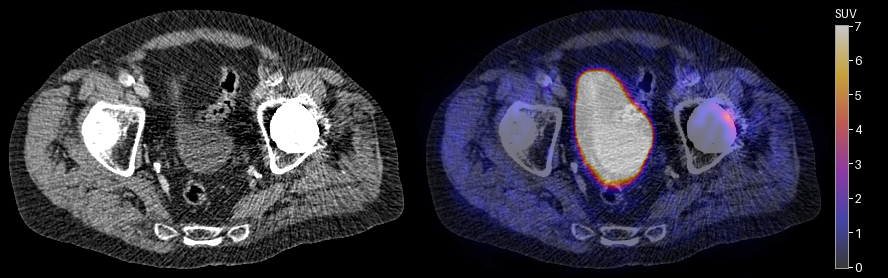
FDG PET/CT, axial view; left: CT; right: fused PET/CT.
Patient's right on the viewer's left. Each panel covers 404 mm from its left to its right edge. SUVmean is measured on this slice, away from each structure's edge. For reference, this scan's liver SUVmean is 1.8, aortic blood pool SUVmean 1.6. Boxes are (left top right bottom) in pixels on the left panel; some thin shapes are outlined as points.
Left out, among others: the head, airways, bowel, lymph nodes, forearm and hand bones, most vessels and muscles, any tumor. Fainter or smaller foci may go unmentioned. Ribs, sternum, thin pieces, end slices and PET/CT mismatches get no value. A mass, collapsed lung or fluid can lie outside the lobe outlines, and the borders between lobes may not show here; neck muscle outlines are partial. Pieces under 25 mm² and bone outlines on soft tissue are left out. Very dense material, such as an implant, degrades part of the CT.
Pelvic level.
Urinary bladder (175 111 197 152) and (170 80 179 105): peak above SUV 7, the top of the scale. Left external iliac or femoral artery: (267 71 282 85). Right external iliac or femoral artery: (118 73 133 85). Left external iliac or femoral vein at (254 80 268 99). Right external iliac or femoral vein at (134 82 148 98). Left gluteus maximus, outline 374,177 376,192 373,198 357,209 301,219 266,236 254,233 267,217 294,200, SUVmean 0.6. Right gluteus maximus, (38 179 156 247), SUVmean 0.8. The left gluteus medius is at (297 123 376 190), SUVmean 0.7. Right gluteus medius (24 103 76 184): SUVmean 0.9. The left gluteus minimus is at outline 340,105 347,108 347,122 342,135 327,158 313,167 304,167 328,142, SUVmean 1.0. Right gluteus minimus outline 63,102 68,106 69,124 85,149 99,163 100,169 75,161 61,144 58,108: SUVmean 0.7. The left iliopsoas is at (281 71 322 95), SUVmean 0.8. Right iliopsoas (81 73 130 102): SUVmean 0.9. Left hip bone (257 94 319 173): SUVmean 0.7. The right ilium and acetabulum are at (83 100 145 176), SUVmean 0.4. Sacrum, (183 225 223 244) and (226 225 248 241) and (155 223 177 239), SUVmean 0.4.
Increased uptake in or close to the urinary bladder lies at (158 70 235 185); peak above SUV 7, the top of the scale.